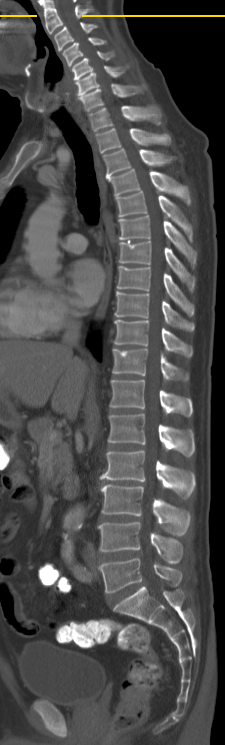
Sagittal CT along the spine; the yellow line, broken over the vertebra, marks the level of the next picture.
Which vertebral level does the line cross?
The line crosses the C2 vertebral body.
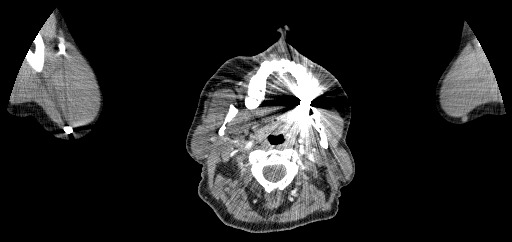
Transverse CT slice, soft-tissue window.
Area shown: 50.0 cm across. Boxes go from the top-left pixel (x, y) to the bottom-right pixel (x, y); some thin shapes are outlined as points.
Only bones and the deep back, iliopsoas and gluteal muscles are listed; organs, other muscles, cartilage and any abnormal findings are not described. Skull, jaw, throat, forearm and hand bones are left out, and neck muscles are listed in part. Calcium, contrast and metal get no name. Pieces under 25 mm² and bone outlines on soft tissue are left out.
Labeled structures:
C2 vertebra: (249, 149) to (297, 191)
Right humerus: (26, 38) to (43, 70)